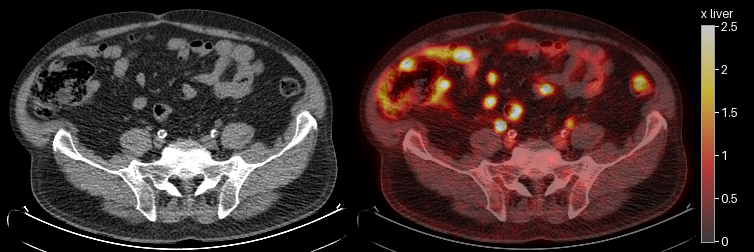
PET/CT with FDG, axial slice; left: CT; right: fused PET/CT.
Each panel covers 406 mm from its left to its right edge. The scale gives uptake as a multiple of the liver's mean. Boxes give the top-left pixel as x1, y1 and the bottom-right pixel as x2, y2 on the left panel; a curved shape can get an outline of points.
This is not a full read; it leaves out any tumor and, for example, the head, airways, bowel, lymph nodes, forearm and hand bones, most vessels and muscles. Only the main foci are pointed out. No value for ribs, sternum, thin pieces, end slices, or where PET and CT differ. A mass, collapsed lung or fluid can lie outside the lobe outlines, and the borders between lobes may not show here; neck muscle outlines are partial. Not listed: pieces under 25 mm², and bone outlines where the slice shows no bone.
The slice passes through the pelvis.
Structures:
- Left iliac artery: x1=210 y1=129 x2=218 y2=136
- Right iliac artery: x1=158 y1=129 x2=165 y2=137
- Left iliac vein: x1=202 y1=135 x2=216 y2=148
- Right iliac vein: x1=154 y1=137 x2=163 y2=148
- Left deep back muscles: x1=193 y1=196 x2=215 y2=221; mean uptake 0.4 times the liver's
- Right deep back muscles: x1=158 y1=197 x2=184 y2=221; mean uptake 0.3 times the liver's
- Left gluteus maximus: x1=239 y1=195 x2=275 y2=214; mean uptake 0.3 times the liver's
- Right gluteus maximus: x1=102 y1=203 x2=136 y2=220
- Left gluteus medius: x1=243 y1=135 x2=314 y2=195; mean uptake 0.3 times the liver's
- Right gluteus medius: x1=57 y1=157 x2=133 y2=203; mean uptake 0.3 times the liver's
- Left iliopsoas: x1=220 y1=119 x2=295 y2=160; mean uptake 0.3 times the liver's
- Right iliopsoas: x1=88 y1=129 x2=150 y2=167; mean uptake 0.4 times the liver's
- Left ilium: outline 305,111 313,118 315,126 279,156 251,170 237,192 237,204 224,217 219,218 222,188 241,160 247,164 261,163 281,151 292,141 297,129 297,118; mean uptake 0.5 times the liver's
- Right ilium: outline 60,130 70,135 79,153 105,167 118,170 131,164 134,173 151,190 155,219 150,220 137,209 136,195 121,176 55,150 53,141; mean uptake 0.5 times the liver's
- Sacrum: x1=132 y1=148 x2=240 y2=195; mean uptake 0.6 times the liver's
There is also increased uptake at x1=104 y1=51 x2=120 y2=61, x1=160 y1=106 x2=170 y2=118, x1=146 y1=120 x2=155 y2=131, x1=52 y1=59 x2=61 y2=68, x1=192 y1=85 x2=201 y2=92 and x1=90 y1=81 x2=97 y2=89 (highest among them: peak over 2.5 x liver, where the scale ends), outside the named organs.